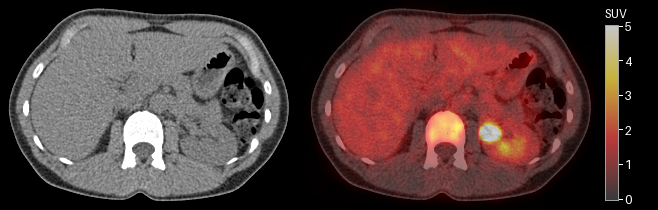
[18F]FDG PET/CT, transverse slice; left: CT; right: fused PET/CT.
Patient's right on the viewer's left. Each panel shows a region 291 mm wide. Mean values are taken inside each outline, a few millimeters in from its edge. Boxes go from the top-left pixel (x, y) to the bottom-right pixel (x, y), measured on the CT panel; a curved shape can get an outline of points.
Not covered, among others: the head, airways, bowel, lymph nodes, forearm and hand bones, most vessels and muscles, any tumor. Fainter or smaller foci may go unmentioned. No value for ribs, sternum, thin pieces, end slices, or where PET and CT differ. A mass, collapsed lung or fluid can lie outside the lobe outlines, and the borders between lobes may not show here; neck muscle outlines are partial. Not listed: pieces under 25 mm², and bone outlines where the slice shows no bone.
The slice passes through the abdomen.
The left kidney is at (180, 121) to (236, 163), mean SUV 2.1. The liver is at (31, 27) to (224, 158), mean SUV 1.6. The pancreas is at (137, 70) to (190, 101), mean SUV 1.5. Stomach with its contents, (193, 50) to (235, 93), mean SUV 1.4. The aorta is at (150, 93) to (169, 112), mean SUV 1.3. IVC (114, 88) to (142, 107): mean SUV 1.1. Left paraspinal muscles, (148, 161) to (218, 193), mean SUV 0.5. The right paraspinal muscles are at (70, 164) to (138, 193), mean SUV 0.5. Left psoas muscle at (165, 122) to (176, 149). The right psoas muscle is at (110, 124) to (121, 152). Vertebra (121, 112) to (163, 169): mean SUV 2.7. The right ribs are at (34, 64) to (42, 76) and (23, 101) to (27, 113) and (34, 136) to (42, 149) and (60, 157) to (70, 163). Left ribs at (265, 81) to (270, 92) and (265, 110) to (270, 121) and (250, 139) to (258, 150).
On PET there is increased uptake at (178, 124) to (198, 140), in or next to the left kidney (peak above the display maximum of SUV 5).